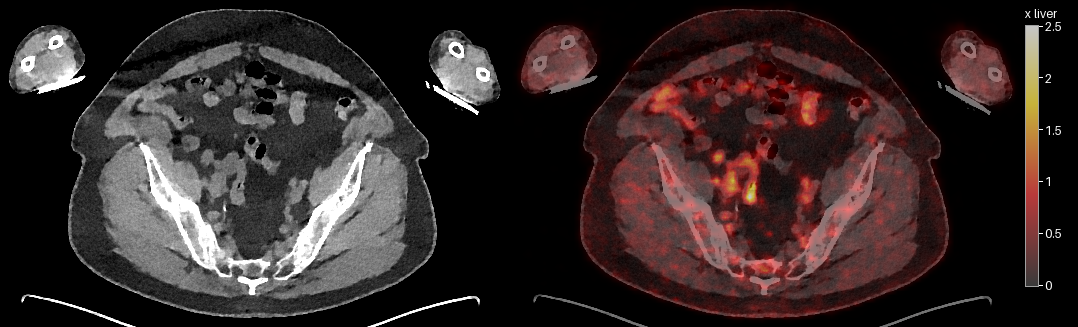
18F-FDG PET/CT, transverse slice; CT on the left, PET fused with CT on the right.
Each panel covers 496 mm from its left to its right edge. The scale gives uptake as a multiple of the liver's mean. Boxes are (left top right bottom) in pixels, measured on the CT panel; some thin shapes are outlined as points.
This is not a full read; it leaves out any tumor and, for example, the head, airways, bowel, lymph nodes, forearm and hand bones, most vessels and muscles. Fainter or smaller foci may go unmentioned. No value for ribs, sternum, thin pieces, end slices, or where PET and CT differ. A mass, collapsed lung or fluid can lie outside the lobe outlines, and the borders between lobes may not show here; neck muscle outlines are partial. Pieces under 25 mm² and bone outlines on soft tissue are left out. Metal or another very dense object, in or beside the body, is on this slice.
Pelvic level.
Structures:
Left iliac artery: (299 179 307 187)
Right iliac artery: (202 178 209 186)
Left iliac vein: (290 187 303 203)
Right iliac vein: (208 182 219 195)
Right deep back muscles: (227 279 243 290)
Left gluteus maximus: (296 233 401 294); mean uptake 0.3 times the liver's
Right gluteus maximus: outline 113,228 155,245 193,267 203,268 212,281 212,290 180,286 143,269 117,249 111,238; mean uptake 0.3 times the liver's
Left gluteus medius: outline 388,158 395,159 403,171 400,209 395,220 373,237 357,241 338,252 330,252 328,247 337,233 373,198 382,165; mean uptake 0.3 times the liver's
Right gluteus medius: (103 158 183 247); mean uptake 0.3 times the liver's
Left gluteus minimus: outline 370,154 378,154 383,161 372,192 349,218 339,221 339,216 353,203 361,189 362,168; mean uptake 0.3 times the liver's
Right gluteus minimus: outline 133,151 141,156 147,184 156,201 169,213 170,220 160,217 140,195 128,163; mean uptake 0.3 times the liver's
Left iliopsoas: (308 142 360 203); mean uptake 0.2 times the liver's
Right iliopsoas: (151 144 199 198); mean uptake 0.2 times the liver's
Left ilium: outline 366,143 370,143 371,148 363,160 356,199 334,221 313,260 301,268 303,230 314,210 340,188; mean uptake 0.4 times the liver's
Right ilium: outline 140,144 148,147 167,182 197,207 207,236 208,258 204,265 192,257 171,213 152,195; mean uptake 0.4 times the liver's
Sacrum: outline 206,226 210,227 217,248 226,258 232,261 260,259 270,264 264,270 267,281 255,286 254,294 249,294 248,285 238,281 241,270 234,263 230,266 230,277 222,277 212,268 and (274 238 300 280); mean uptake 0.5 times the liver's